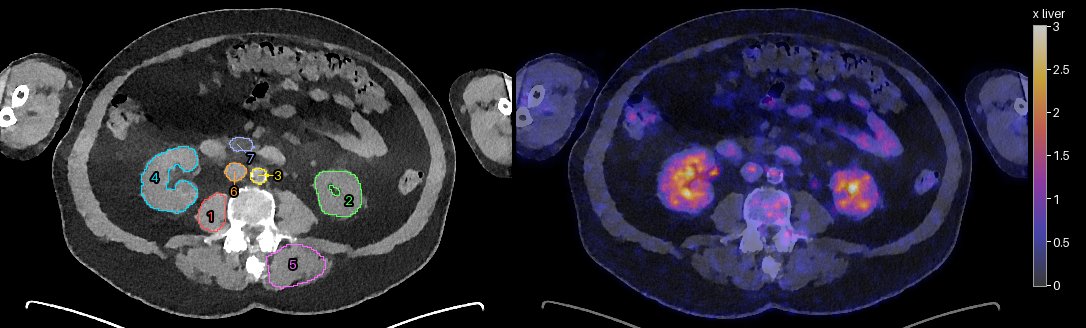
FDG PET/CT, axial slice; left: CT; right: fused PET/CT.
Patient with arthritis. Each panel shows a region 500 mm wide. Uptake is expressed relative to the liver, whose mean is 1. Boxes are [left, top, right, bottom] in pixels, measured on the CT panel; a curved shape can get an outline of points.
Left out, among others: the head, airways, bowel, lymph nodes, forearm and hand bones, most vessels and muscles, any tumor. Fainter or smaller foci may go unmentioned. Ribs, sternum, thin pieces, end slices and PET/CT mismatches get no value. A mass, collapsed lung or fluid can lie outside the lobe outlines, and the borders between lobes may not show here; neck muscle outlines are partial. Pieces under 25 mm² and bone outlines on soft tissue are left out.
The slice passes through the abdomen.
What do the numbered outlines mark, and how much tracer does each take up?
1: right psoas, mean uptake 0.2 times the liver's
2: left kidney, mean uptake 1.5 times the liver's
3: aorta, mean uptake 1.0 times the liver's
4: right kidney, mean uptake 1.5 times the liver's
5: left deep back muscles, mean uptake 0.3 times the liver's
6: inferior vena cava, mean uptake 1.0 times the liver's
7: pancreas
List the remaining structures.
Right deep back muscles: [180, 244, 245, 288]; mean uptake 0.2 times the liver's
Left psoas: [278, 192, 313, 232]; mean uptake 0.3 times the liver's
Vertebrae (parts of two levels): [226, 189, 294, 251] and [204, 234, 221, 242] and [233, 240, 244, 250] and [261, 240, 271, 251] and [247, 258, 261, 271]; mean uptake 0.8 times the liver's
On PET there is increased uptake at [322, 181, 343, 197] and [344, 203, 350, 207], in or next to the left kidney (brightest of these: peak over 3 x liver, where the scale ends). Increased uptake in or close to the right kidney lies at [157, 166, 182, 198] and [171, 158, 182, 163]; highest among them: peak over 3 x liver, where the scale ends.